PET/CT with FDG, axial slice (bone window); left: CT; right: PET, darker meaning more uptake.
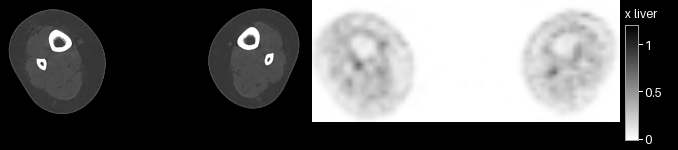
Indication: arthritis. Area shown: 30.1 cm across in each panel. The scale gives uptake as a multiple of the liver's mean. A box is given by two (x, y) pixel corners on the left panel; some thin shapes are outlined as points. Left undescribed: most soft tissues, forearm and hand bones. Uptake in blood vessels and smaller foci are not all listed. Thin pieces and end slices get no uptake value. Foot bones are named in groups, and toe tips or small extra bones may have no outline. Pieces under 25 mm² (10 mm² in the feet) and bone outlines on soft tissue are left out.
Lower legs.
Anatomy and uptake:
- Left fibula: (265, 52)-(274, 65)
- Right fibula: (36, 58)-(46, 71)
- Left tibia: (237, 26)-(261, 51); mean uptake 0.1 times the liver's
- Right tibia: (48, 29)-(72, 52); mean uptake 0.2 times the liver's